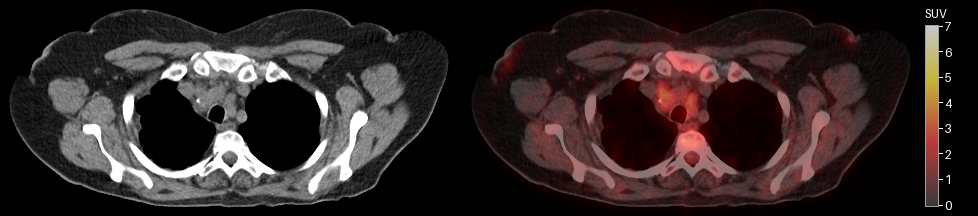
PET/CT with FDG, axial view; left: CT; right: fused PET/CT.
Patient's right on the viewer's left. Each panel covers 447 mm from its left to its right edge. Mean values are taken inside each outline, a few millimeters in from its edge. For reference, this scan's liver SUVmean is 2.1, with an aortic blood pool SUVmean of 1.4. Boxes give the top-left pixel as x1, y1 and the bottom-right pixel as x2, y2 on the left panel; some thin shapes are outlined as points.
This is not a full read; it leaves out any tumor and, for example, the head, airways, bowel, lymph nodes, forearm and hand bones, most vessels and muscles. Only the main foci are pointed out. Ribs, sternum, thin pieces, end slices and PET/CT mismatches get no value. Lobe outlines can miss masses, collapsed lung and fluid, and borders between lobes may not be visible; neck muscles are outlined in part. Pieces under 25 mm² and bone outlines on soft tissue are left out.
The slice passes through the chest.
Structures:
- Left upper lobe: x1=238 y1=82 x2=319 y2=168; SUVmean 0.4, well below the liver
- Right upper lobe: x1=138 y1=82 x2=213 y2=167; SUVmean 0.4, well below the liver
- Left deep back muscles: x1=234 y1=171 x2=257 y2=190; SUVmean 0.7
- Right deep back muscles: x1=198 y1=171 x2=225 y2=190; SUVmean 0.7
- Left clavicle: x1=237 y1=65 x2=257 y2=81; SUVmean 1.5
- Right clavicle: x1=193 y1=59 x2=210 y2=74
- Left scapula: outline 358,110 366,114 367,120 355,136 349,158 349,176 339,179 336,168 325,176 316,193 311,194 308,188 314,175 346,148 350,122; SUVmean 1.1
- Right scapula: outline 87,124 99,127 101,143 107,153 121,164 140,168 149,177 150,186 145,185 130,169 124,170 120,180 113,179 111,164 98,140 83,130; SUVmean 1.0
- Sternum: x1=202 y1=51 x2=248 y2=72
- Vertebrae (parts of two levels): x1=214 y1=131 x2=244 y2=150 and outline 238,151 256,166 259,175 252,175 244,167 238,167 229,175 219,165 207,175 200,175 201,169 213,162 220,152 222,162 231,168 238,161; SUVmean 2.6
- Right ribs: x1=161 y1=62 x2=186 y2=81 and x1=123 y1=97 x2=133 y2=124 and outline 132,145 149,162 169,172 191,168 213,155 196,173 166,176 146,167 135,155
- Left ribs: x1=261 y1=63 x2=291 y2=81 and x1=315 y1=92 x2=327 y2=116 and x1=300 y1=142 x2=325 y2=170 and x1=245 y1=148 x2=274 y2=173
A focus of increased uptake lies in the chest, right of the midline, at x1=197 y1=88 x2=208 y2=98; peak SUV 3.4 in this picture.